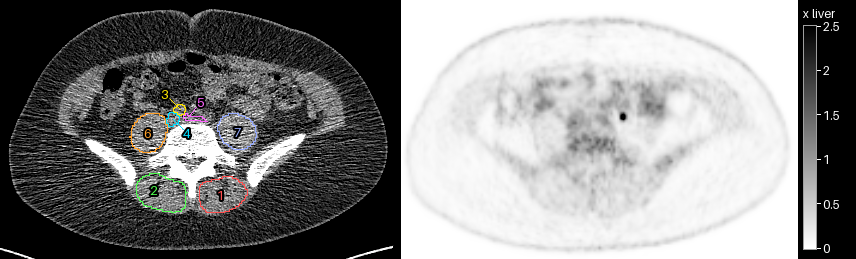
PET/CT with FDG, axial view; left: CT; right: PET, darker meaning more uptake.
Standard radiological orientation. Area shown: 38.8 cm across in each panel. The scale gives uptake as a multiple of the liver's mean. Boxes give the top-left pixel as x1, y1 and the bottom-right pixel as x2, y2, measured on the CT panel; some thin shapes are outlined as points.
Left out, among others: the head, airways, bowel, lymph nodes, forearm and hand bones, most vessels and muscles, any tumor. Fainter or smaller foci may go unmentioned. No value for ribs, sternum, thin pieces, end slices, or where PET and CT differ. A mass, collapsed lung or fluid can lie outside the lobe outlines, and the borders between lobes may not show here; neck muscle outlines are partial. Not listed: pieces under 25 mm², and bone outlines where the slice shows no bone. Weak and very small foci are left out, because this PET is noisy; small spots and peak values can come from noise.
Lower abdomen, at the iliac crests.
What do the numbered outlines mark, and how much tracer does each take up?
1: left deep back muscles, mean uptake 0.3 times the liver's
2: right deep back muscles, mean uptake 0.3 times the liver's
3: right common iliac artery
4: right common iliac vein
5: left iliac vein
6: right psoas, mean uptake 0.3 times the liver's
7: left psoas, mean uptake 0.2 times the liver's
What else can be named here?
Left common iliac artery: x1=203 y1=112 x2=212 y2=120
Left ilium: outline 299,134 304,135 302,140 275,159 253,186 248,180 252,163 277,144; mean uptake 0.6 times the liver's
Right ilium: outline 88,139 117,153 132,166 135,171 132,184 129,185 111,163 88,146; mean uptake 0.5 times the liver's
Vertebra: x1=149 y1=124 x2=235 y2=197; mean uptake 1.0 times the liver's